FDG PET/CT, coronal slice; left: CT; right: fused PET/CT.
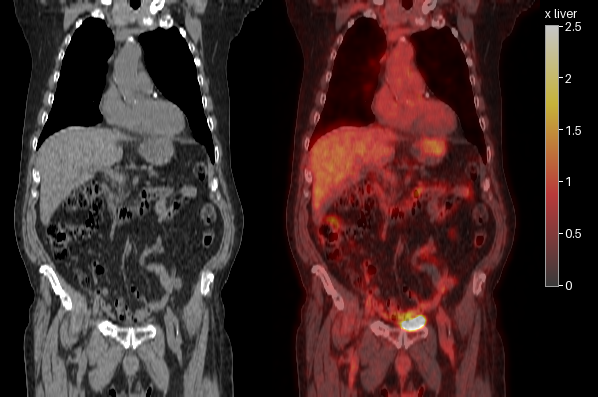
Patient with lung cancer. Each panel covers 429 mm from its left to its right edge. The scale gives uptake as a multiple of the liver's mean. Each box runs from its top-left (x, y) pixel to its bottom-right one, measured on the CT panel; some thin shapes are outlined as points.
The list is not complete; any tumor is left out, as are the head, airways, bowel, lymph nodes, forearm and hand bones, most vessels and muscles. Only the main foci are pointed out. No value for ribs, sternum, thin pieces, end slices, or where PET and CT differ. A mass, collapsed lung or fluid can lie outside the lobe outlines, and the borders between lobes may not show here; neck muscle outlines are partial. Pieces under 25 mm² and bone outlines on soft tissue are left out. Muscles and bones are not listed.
The plane lies in the middle of the trunk.
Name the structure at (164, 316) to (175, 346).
Left external iliac or femoral vein.
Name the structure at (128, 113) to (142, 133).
Right ventricle.
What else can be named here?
Inferior vena cava: (114, 128) to (118, 133)
Left ventricle: (135, 100) to (180, 130); mean uptake 0.7 times the liver's
Left upper lobe: outline (158, 28) (162, 28) (163, 31) (175, 28) (184, 38) (184, 43) (191, 53) (199, 96) (201, 97) (202, 112) (211, 134) (212, 146) (214, 147) (214, 158) (212, 158) (213, 150) (208, 149) (205, 143) (200, 143) (199, 140) (196, 140) (185, 109) (178, 105) (177, 102) (174, 102) (173, 99) (165, 96) (163, 91) (157, 87) (155, 78) (152, 77) (146, 65) (146, 53) (143, 44) (139, 40) (140, 34) (149, 34) (150, 31) (157, 31); mean uptake 0.2 times the liver's
Myocardium: outline (146, 97) (163, 97) (164, 100) (172, 100) (176, 106) (179, 106) (185, 119) (184, 130) (181, 133) (175, 133) (174, 137) (160, 137) (159, 133) (146, 133) (145, 130) (142, 130) (135, 115) (135, 109) (135, 112) (140, 113) (145, 121) (156, 131) (176, 131) (181, 124) (178, 113) (172, 105) (165, 105) (164, 102) (159, 102) (158, 105) (147, 105) (145, 102); mean uptake 0.7 times the liver's
Portal and splenic vein: (103, 169) to (124, 180) and (95, 166) to (99, 168) and (141, 166) to (145, 168)
Left lower lobe: (209, 150) to (212, 158)
Aorta: (115, 41) to (140, 102); mean uptake 0.8 times the liver's
Stomach: (139, 138) to (173, 165); mean uptake 0.9 times the liver's
Right atrium: (101, 88) to (132, 127); mean uptake 0.8 times the liver's
Liver: (37, 125) to (132, 224); here 1.0 times the whole liver's mean
Right lower lobe: outline (48, 116) (91, 116) (92, 119) (94, 116) (95, 119) (100, 119) (100, 121) (97, 121) (96, 124) (66, 124) (65, 127) (59, 127) (53, 133) (48, 133) (47, 137) (37, 146) (43, 128) (48, 121); mean uptake 0.4 times the liver's
Urinary bladder: (125, 322) to (147, 327)
Right external iliac or femoral vein: (93, 303) to (98, 315)
Left thyroid lobe: (132, 3) to (143, 21)
Right upper lobe: (58, 19) to (113, 83); mean uptake 0.2 times the liver's
Right external iliac artery: (94, 297) to (96, 302)
Left external iliac or femoral artery: outline (168, 306) (177, 319) (181, 343) (176, 343) (176, 328) (174, 322) (168, 315)
Right thyroid lobe: (122, 0) to (132, 21)
Pulmonary artery: (135, 72) to (152, 93); mean uptake 0.8 times the liver's
Right middle lobe: (50, 81) to (102, 118); mean uptake 0.2 times the liver's
Pancreas: (109, 178) to (125, 205) and (148, 166) to (157, 177); mean uptake 0.5 times the liver's